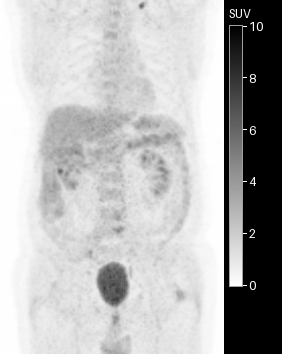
MIP of an FDG PET scan, seen from the front, from the shoulders to the upper thighs; darker means more uptake.
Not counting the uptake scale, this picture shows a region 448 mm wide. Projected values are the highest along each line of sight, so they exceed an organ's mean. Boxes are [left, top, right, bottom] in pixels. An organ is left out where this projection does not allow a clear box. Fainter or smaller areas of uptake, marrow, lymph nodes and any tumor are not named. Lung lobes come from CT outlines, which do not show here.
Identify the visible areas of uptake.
The liver is at [37, 105, 137, 167], projected value about SUV 3.0. Left kidney [135, 143, 175, 201]: peak SUV 5.0 in this picture. Right kidney [52, 142, 90, 194]: peak SUV 6.0 in this picture. Urinary bladder [95, 262, 130, 308]: peak SUV 7.8 in this picture.
A focus of increased uptake lies over the left clavicle, at [139, 2, 144, 9]; peak SUV 5.9 in this picture.
Further increased uptake at [143, 137, 151, 143] (peak SUV 4.4 in this picture) lies outside the named organs, though on this projection it may overlap them.